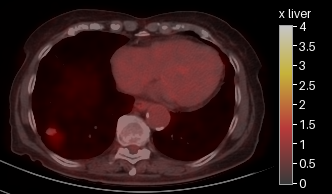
FDG PET/CT, axial view; fused image.
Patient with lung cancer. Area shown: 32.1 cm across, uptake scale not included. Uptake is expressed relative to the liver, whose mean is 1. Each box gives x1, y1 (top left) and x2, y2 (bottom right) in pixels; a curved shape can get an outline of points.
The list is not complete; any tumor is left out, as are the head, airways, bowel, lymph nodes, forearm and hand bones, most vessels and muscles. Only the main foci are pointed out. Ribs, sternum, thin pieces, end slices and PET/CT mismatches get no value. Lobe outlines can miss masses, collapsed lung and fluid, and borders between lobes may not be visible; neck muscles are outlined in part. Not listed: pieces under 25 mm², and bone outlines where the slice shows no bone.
The slice passes through the chest.
Structures:
Left lower lobe: x1=153 y1=96 x2=234 y2=160; mean uptake 0.3 times the liver's
Right lower lobe: x1=33 y1=70 x2=133 y2=158; mean uptake 0.3 times the liver's
Right middle lobe: x1=38 y1=32 x2=127 y2=74; mean uptake 0.2 times the liver's
Left upper lobe: x1=217 y1=54 x2=234 y2=99
Myocardium: outline 198,47 208,48 217,55 222,67 221,76 206,100 194,107 180,107 171,98 191,101 211,84 216,71 213,58 208,53 198,52 164,72 159,78 156,72 176,56
Left atrium: x1=148 y1=82 x2=169 y2=97
Right atrium: x1=110 y1=47 x2=153 y2=91; mean uptake 0.8 times the liver's
Left ventricle: x1=160 y1=53 x2=215 y2=100; mean uptake 0.8 times the liver's
Right ventricle: x1=135 y1=37 x2=200 y2=73; mean uptake 0.7 times the liver's
Aorta: x1=148 y1=105 x2=170 y2=129; mean uptake 0.8 times the liver's
Left deep back muscles: x1=137 y1=162 x2=174 y2=174; mean uptake 0.4 times the liver's
Right deep back muscles: x1=93 y1=161 x2=128 y2=173
Sternum: x1=139 y1=31 x2=147 y2=35
Vertebrae (parts of two levels): x1=117 y1=120 x2=147 y2=145 and x1=109 y1=148 x2=148 y2=163 and x1=129 y1=168 x2=134 y2=174
Right ribs: x1=64 y1=32 x2=69 y2=37 and x1=38 y1=46 x2=49 y2=59 and x1=29 y1=76 x2=34 y2=94 and x1=29 y1=111 x2=35 y2=132 and x1=51 y1=154 x2=79 y2=166
Left ribs: x1=203 y1=34 x2=217 y2=44 and x1=230 y1=57 x2=239 y2=72 and x1=235 y1=87 x2=239 y2=104 and x1=228 y1=117 x2=236 y2=134 and x1=189 y1=152 x2=215 y2=166